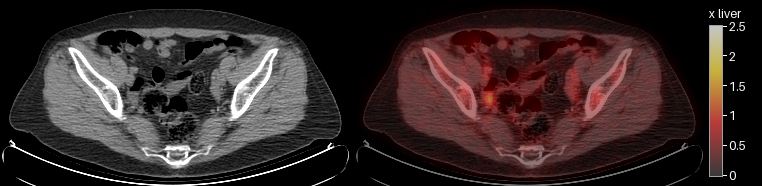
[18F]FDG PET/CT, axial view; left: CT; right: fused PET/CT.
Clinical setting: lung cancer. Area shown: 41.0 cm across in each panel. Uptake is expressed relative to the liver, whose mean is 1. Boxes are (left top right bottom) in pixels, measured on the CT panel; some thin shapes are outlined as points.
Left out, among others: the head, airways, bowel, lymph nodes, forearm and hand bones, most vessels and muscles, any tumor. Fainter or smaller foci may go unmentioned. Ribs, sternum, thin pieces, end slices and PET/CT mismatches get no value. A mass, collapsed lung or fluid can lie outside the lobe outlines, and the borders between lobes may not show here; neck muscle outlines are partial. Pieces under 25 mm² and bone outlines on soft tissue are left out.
Pelvic level.
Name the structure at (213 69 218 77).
Left iliac artery.
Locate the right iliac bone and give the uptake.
Outline 69,48 77,50 98,74 117,89 122,105 122,119 107,109 94,89 78,73; about 0.6 x liver.
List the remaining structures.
Right gluteus maximus: outline 50,106 80,112 110,126 129,138 144,157 127,155 63,128 52,119; about 0.3 x liver
Left iliac bone: outline 273,49 277,51 266,82 246,109 237,117 231,118 236,87; about 0.6 x liver
Left iliopsoas muscle: (219 41 274 82); about 0.3 x liver
Left gluteus maximus: outline 291,109 300,112 299,120 292,127 252,140 222,156 211,154 214,147 243,125; about 0.2 x liver
Left gluteus medius: (247 57 304 118); about 0.3 x liver
Right iliopsoas muscle: (76 45 126 84); about 0.4 x liver
Sacrum: (142 146 211 166); about 0.2 x liver
Right iliac vein: (125 74 133 84)
Left gluteus minimus: outline 282,53 290,55 291,58 281,78 254,103 253,98 271,76 276,58; about 0.2 x liver
Right gluteus medius: outline 50,61 55,61 60,66 68,80 105,118 86,109 67,108 48,100 45,94 45,70; about 0.3 x liver
Right gluteus minimus: outline 62,52 98,96 100,105 68,75 60,63
Left iliac vein: (212 76 224 89)
Right iliac artery: (130 67 135 73)